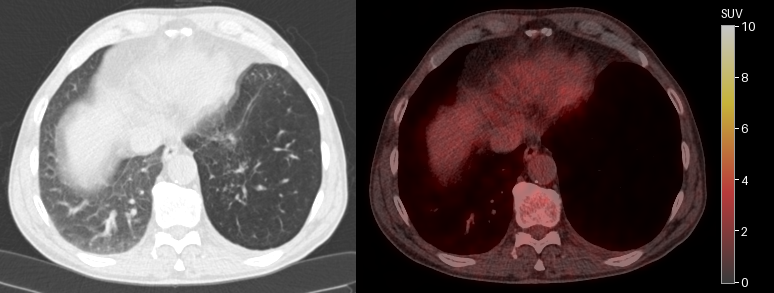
PET/CT with FDG, axial view (lung window); left: CT; right: fused PET/CT.
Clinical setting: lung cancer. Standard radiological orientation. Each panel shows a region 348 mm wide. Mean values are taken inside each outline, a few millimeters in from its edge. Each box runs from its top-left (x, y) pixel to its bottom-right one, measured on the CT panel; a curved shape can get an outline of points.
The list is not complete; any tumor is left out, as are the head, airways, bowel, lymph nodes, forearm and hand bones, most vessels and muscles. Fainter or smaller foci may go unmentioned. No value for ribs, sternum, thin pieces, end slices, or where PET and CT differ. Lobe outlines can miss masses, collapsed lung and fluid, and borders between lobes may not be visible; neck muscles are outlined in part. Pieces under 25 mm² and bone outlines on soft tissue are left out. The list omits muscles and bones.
Level of the lung bases and upper abdomen.
| Structure | Location | Uptake |
|---|---|---|
| liver | (70, 92) to (128, 166) | SUVmean 1.9 |
| left lower lobe | (182, 64) to (322, 249) | SUVmean 0.3 |
| right lower lobe | (38, 110) to (165, 254) | SUVmean 0.8 |
| right middle lobe | outline (107, 46) (92, 80) (91, 94) (69, 109) (44, 114) (67, 75) (96, 50) | SUVmean 0.4 |
| left upper lobe | (247, 64) to (263, 72) | - |
| myocardium | (195, 59) to (228, 103) | - |
| right ventricle | (147, 53) to (208, 99) | SUVmean 1.9 |
| aorta | (167, 155) to (197, 183) | SUVmean 1.6 |
| inferior vena cava | (130, 126) to (161, 151) | SUVmean 1.9 |